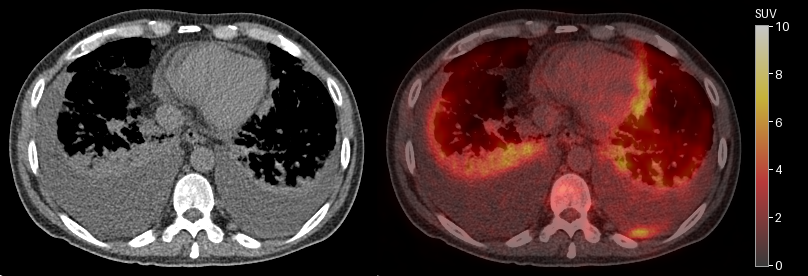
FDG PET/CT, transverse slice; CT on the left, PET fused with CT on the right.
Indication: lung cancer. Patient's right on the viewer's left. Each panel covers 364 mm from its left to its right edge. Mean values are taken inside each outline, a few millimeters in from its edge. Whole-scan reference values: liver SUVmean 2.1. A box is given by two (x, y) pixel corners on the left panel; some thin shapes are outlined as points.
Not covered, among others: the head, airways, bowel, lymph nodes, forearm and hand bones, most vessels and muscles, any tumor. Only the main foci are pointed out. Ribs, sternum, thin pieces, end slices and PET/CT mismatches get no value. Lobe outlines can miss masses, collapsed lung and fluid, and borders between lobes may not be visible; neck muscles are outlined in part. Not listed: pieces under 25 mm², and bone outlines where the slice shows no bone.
Thoracic level.
Structures:
- Myocardium: (201, 56)-(268, 130); SUVmean 2.3, similar to the liver
- Right atrium: (155, 79)-(180, 103); SUVmean 1.4, below the liver
- Left ventricle: (219, 64)-(261, 113); SUVmean 2.2, similar to the liver
- Right ventricle: (167, 44)-(241, 101); SUVmean 1.7, below the liver
- Aorta: (190, 147)-(214, 172); SUVmean 1.8, similar to the liver
- Inferior vena cava: (155, 104)-(183, 130); SUVmean 1.7, below the liver
- Left deep back muscles: (199, 236)-(241, 256); SUVmean 0.8
- Right deep back muscles: (149, 233)-(189, 253); SUVmean 0.8
- Vertebrae (parts of two levels): (162, 175)-(222, 241) and (190, 244)-(198, 257); SUVmean 2.9
- Right ribs: (67, 36)-(94, 58) and (32, 80)-(43, 107) and (29, 142)-(37, 173) and outline (62, 216) (83, 228) (96, 241) (108, 246) (101, 246) (85, 240) (65, 224) and (130, 230)-(154, 246)
- Left ribs: (279, 36)-(300, 56) and (327, 79)-(342, 106) and (341, 139)-(349, 169) and (286, 205)-(328, 243) and (233, 233)-(258, 246)
Focal uptake in the chest, left of the midline, next to a left rib, at (251, 227)-(278, 237): peak SUV 6.5 in this picture. A focus of increased uptake lies in the chest, left of the midline, at (224, 135)-(259, 171); peak SUV 6.2 in this picture. Increased uptake in the chest, right of the midline covers (99, 142)-(165, 175) (peak SUV 6.1 in this picture). Focal uptake in the chest, left of the midline, at (256, 108)-(273, 129): peak SUV 5.0 in this picture. A focus of increased uptake lies in the chest, right of the midline, at (87, 159)-(97, 173); peak SUV 4.8 in this picture. Focal uptake in the chest, left of the midline, at (271, 159)-(293, 188): peak SUV 4.8 in this picture.